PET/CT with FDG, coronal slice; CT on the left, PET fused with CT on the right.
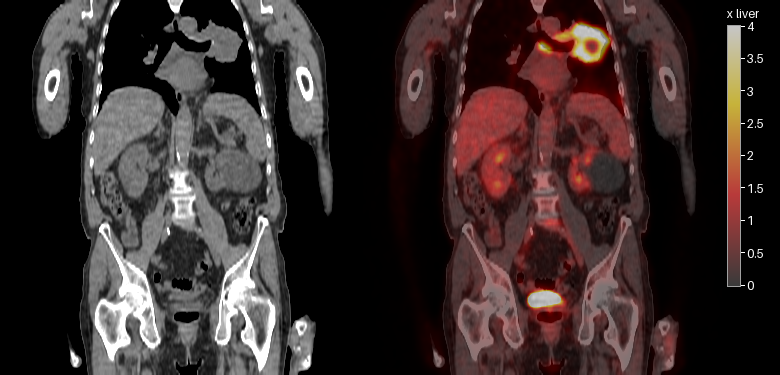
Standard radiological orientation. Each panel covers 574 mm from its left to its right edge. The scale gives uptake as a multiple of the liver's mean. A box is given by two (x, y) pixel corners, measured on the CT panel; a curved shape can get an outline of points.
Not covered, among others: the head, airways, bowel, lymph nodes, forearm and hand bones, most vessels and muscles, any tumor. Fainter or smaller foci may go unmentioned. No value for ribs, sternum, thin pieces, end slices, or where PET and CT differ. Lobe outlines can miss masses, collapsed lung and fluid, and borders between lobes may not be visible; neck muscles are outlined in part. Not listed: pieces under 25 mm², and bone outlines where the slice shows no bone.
The plane lies in the middle of the trunk.
On this slice:
Left adrenal gland: (197, 119)-(203, 130)
Right adrenal gland: (155, 122)-(164, 136)
Left kidney: (205, 150)-(231, 190); mean uptake 1.2 times the liver's
Right kidney: (119, 144)-(148, 196); mean uptake 1.3 times the liver's
Liver: (93, 87)-(164, 174); here 1.0 times the whole liver's mean
Left lower lobe: (205, 56)-(260, 111); mean uptake 0.5 times the liver's
Right lower lobe: outline (145, 66) (156, 66) (153, 72) (154, 77) (158, 78) (159, 81) (165, 81) (170, 90) (173, 91) (178, 106) (177, 111) (171, 111) (169, 103) (166, 102) (162, 93) (153, 90) (152, 86) (140, 86) (139, 83) (124, 83) (123, 86) (115, 86) (114, 90) (109, 90) (105, 94) (100, 105) (102, 78) (105, 75) (114, 75) (115, 72) (128, 72) (129, 69) (144, 69); mean uptake 0.3 times the liver's
Right middle lobe: (102, 53)-(144, 77); mean uptake 0.2 times the liver's
Left upper lobe: (180, 0)-(243, 27) and (243, 47)-(249, 55); mean uptake 0.2 times the liver's
Right upper lobe: (104, 0)-(173, 55); mean uptake 0.2 times the liver's
Pancreas: (219, 137)-(235, 146)
Spleen: (203, 94)-(265, 161); mean uptake 0.8 times the liver's
Stomach: (206, 112)-(213, 121)
Left atrium: (164, 59)-(202, 86); mean uptake 0.8 times the liver's
Aorta: (175, 106)-(191, 165) and (179, 16)-(196, 30); mean uptake 0.8 times the liver's
Left iliac artery: outline (196, 228) (202, 228) (206, 240) (214, 250) (214, 255) (209, 249) (209, 247) (206, 246) (205, 243) (203, 243) (203, 237) (200, 236) (199, 233) (197, 233)
Right iliac artery: (161, 228)-(168, 243) and (152, 253)-(155, 258)
Left iliac vein: (182, 222)-(195, 230) and (213, 253)-(220, 265)
Right common iliac vein: (165, 209)-(171, 227)
Right iliac vein: (152, 256)-(158, 265)
Portal and splenic vein: (223, 128)-(232, 136)
Pulmonary artery: (196, 34)-(207, 40)
Left gluteus medius: (262, 228)-(277, 293); mean uptake 0.2 times the liver's
Right gluteus medius: (88, 237)-(106, 305); mean uptake 0.3 times the liver's
Left gluteus minimus: (251, 253)-(265, 293); mean uptake 0.3 times the liver's
Right gluteus minimus: (104, 244)-(120, 299); mean uptake 0.4 times the liver's
Left iliopsoas: outline (197, 181) (206, 202) (220, 216) (229, 247) (237, 247) (238, 244) (249, 244) (253, 231) (255, 231) (254, 246) (248, 249) (241, 258) (238, 258) (230, 268) (225, 268) (218, 253) (212, 249) (209, 241) (206, 240) (197, 205) (199, 193); mean uptake 0.2 times the liver's
Right iliopsoas: outline (159, 200) (162, 200) (163, 203) (163, 224) (161, 228) (161, 236) (154, 252) (152, 252) (149, 256) (145, 268) (142, 271) (142, 269) (137, 268) (136, 265) (132, 265) (132, 262) (128, 261) (125, 255) (121, 255) (121, 253) (118, 252) (114, 243) (114, 237) (114, 240) (117, 241) (118, 244) (120, 244) (120, 249) (123, 250) (124, 253) (137, 253) (142, 246) (143, 225) (145, 219) (150, 215) (150, 212) (154, 211); mean uptake 0.3 times the liver's
Left ilium, acetabulum and ischium: outline (260, 216) (262, 219) (266, 219) (267, 224) (263, 228) (249, 266) (249, 277) (254, 286) (248, 286) (247, 290) (238, 290) (237, 293) (232, 294) (231, 299) (237, 311) (235, 315) (229, 316) (230, 333) (226, 343) (221, 346) (220, 343) (216, 343) (215, 331) (219, 324) (222, 284) (229, 269) (235, 266) (236, 262) (242, 259) (246, 253) (250, 253) (254, 249); mean uptake 0.4 times the liver's
Right ilium, acetabulum and ischium: outline (104, 222) (107, 222) (110, 240) (114, 249) (120, 253) (122, 259) (131, 262) (132, 266) (143, 272) (146, 278) (155, 327) (160, 337) (159, 343) (156, 344) (154, 349) (151, 346) (147, 346) (142, 340) (140, 333) (142, 322) (134, 315) (137, 306) (140, 305) (140, 300) (137, 296) (122, 296) (120, 293) (123, 275) (114, 253) (99, 230) (100, 225) (103, 225); mean uptake 0.5 times the liver's
Left femur: (228, 284)-(274, 371); mean uptake 0.2 times the liver's
Right femur: (95, 291)-(142, 361); mean uptake 0.4 times the liver's
Left humerus: (297, 66)-(312, 99); mean uptake 0.3 times the liver's
Right humerus: (44, 69)-(59, 99); mean uptake 0.2 times the liver's
Left scapula: (261, 0)-(272, 11)
Right scapula: (82, 0)-(92, 18)
Vertebrae (parts of three levels): (168, 0)-(181, 8) and (171, 172)-(190, 193) and (174, 197)-(194, 218)
Right ribs: (111, 3)-(118, 15) and (103, 25)-(107, 36) and (100, 44)-(103, 55) and (98, 62)-(102, 74) and (97, 84)-(101, 96) and (93, 106)-(97, 115) and (90, 131)-(93, 143) and (90, 156)-(92, 168)
Left ribs: (231, 0)-(237, 8) and (244, 22)-(248, 33) and (249, 44)-(252, 52) and (251, 62)-(255, 74) and (256, 84)-(260, 96) and (262, 106)-(266, 118) and (267, 134)-(270, 146) and (267, 166)-(270, 174)
Increased uptake in or close to the left kidney lies at (214, 178)-(216, 180); peak uptake 2.1 times the liver's mean. On PET there is increased uptake at (133, 153)-(138, 161), in or next to the right kidney (peak uptake 2.3 times the liver's mean).
Increased uptake in the left lung field, in or next to the left lower lobe covers (191, 22)-(248, 65) (peak over 4 x liver, where the scale ends). A focus of increased uptake lies in the chest, near the midline, at (174, 41)-(190, 52); peak over 4 x liver, where the scale ends.
There is also increased uptake at (164, 291)-(200, 308) (peak over 4 x liver, where the scale ends).